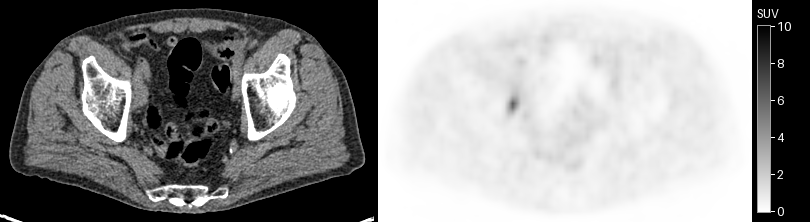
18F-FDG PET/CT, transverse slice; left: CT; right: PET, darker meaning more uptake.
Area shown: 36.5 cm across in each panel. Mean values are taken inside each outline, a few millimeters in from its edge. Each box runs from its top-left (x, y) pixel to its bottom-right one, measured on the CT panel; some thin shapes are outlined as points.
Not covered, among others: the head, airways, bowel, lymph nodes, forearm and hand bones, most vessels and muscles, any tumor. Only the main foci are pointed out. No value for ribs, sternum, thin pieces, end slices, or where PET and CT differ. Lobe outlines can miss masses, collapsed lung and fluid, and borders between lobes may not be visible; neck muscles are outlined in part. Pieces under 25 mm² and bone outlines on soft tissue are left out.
The slice passes through the pelvis.
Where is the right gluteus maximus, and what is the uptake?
Outline (32, 131) (39, 132) (52, 143) (71, 146) (120, 164) (144, 191) (145, 199) (132, 199) (107, 183) (73, 171) (32, 162) (28, 157); mean SUV 0.7.
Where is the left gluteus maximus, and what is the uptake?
Outline (338, 129) (345, 151) (341, 162) (286, 177) (247, 196) (235, 191) (249, 172) (272, 155) (301, 148); mean SUV 0.7.
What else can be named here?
Right external iliac vein: (134, 77) to (147, 105)
Left external iliac or femoral artery: (234, 54) to (244, 68)
Right gluteus medius: (31, 72) to (68, 140); mean SUV 0.8
Sacrum: (146, 184) to (227, 205); mean SUV 0.5
Right iliac bone: (81, 57) to (130, 140); mean SUV 0.7
Right iliopsoas muscle: (77, 41) to (130, 79); mean SUV 1.1
Left iliopsoas muscle: (245, 34) to (294, 70); mean SUV 1.0
Right gluteus minimus: outline (64, 64) (70, 67) (71, 88) (80, 111) (96, 129) (94, 133) (75, 125) (58, 103) (58, 75); mean SUV 0.9
Right external iliac artery: (134, 64) to (142, 77)
Left gluteus minimus: outline (303, 61) (311, 64) (313, 99) (296, 126) (278, 136) (278, 129) (297, 103); mean SUV 0.9
Left external iliac or femoral vein: (232, 69) to (240, 98)
Left iliac bone and acetabulum: (241, 54) to (296, 139); mean SUV 0.5
Left gluteus medius: (292, 64) to (339, 142); mean SUV 0.8
A focus of increased uptake lies at the edge of the right external iliac vein, at (132, 99) to (138, 109); SUV up to 6.2 here.